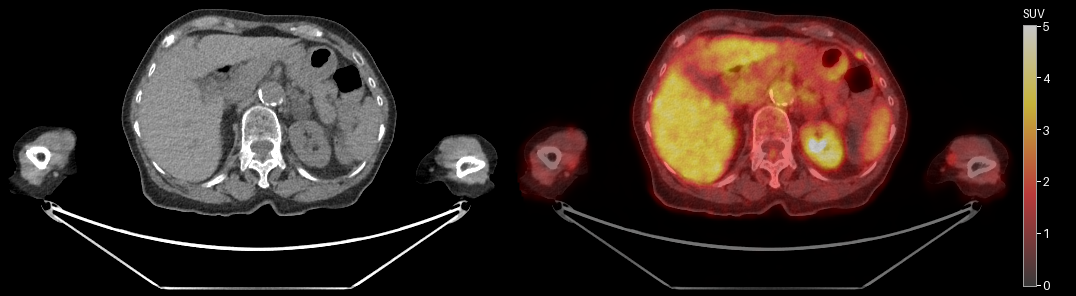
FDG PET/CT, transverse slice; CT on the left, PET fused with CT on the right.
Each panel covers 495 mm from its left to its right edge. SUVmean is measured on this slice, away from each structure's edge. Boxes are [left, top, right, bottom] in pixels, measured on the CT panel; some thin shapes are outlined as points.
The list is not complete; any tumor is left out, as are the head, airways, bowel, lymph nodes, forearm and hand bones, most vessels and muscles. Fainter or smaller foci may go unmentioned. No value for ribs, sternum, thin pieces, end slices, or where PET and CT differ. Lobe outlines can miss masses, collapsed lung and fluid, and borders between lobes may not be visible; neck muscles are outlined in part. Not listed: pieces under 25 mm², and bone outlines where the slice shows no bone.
Abdominal level.
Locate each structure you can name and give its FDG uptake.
| Structure | Location | Uptake |
|---|---|---|
| left adrenal gland | [291, 89, 303, 109] | - |
| right adrenal gland | [224, 103, 230, 108] | - |
| left kidney | [289, 120, 330, 166] | SUVmean 3.8 |
| liver | [138, 35, 294, 180] | SUVmean 3.1 |
| pancreas | outline 291,47 302,55 305,79 309,83 327,84 333,90 334,100 340,108 331,122 321,119 314,97 289,74 283,60 272,60 267,71 254,79 244,80 238,76 240,67 249,61 | SUVmean 1.9 |
| spleen | [345, 98, 379, 159] | SUVmean 2.5 |
| stomach | [303, 46, 336, 83] | SUVmean 1.9 |
| aorta | [258, 81, 283, 103] | SUVmean 2.9 |
| inferior vena cava | [224, 84, 251, 102] | SUVmean 2.8 |
| left deep back muscles | [271, 169, 332, 199] | SUVmean 1.1 |
| right deep back muscles | [195, 172, 254, 200] | SUVmean 1.1 |
| left humerus | [456, 156, 484, 177] | SUVmean 0.5 |
| right humerus | [26, 146, 50, 168] | SUVmean 0.5 |
| vertebrae (parts of two levels) | [240, 106, 284, 169] and [249, 159, 275, 187] | SUVmean 1.9 |
| right ribs | [163, 36, 173, 46] and [149, 64, 154, 75] and [136, 92, 140, 101] and [134, 122, 139, 135] and [153, 163, 163, 172] and [205, 175, 223, 186] | - |
| left ribs | [354, 53, 363, 64] and [369, 78, 374, 86] and [377, 97, 382, 105] and [379, 126, 383, 139] and [351, 163, 364, 176] and [298, 169, 315, 180] | - |
Increased uptake in or close to the left kidney lies at [299, 140, 314, 151]; peak above SUV 5, the top of the scale.